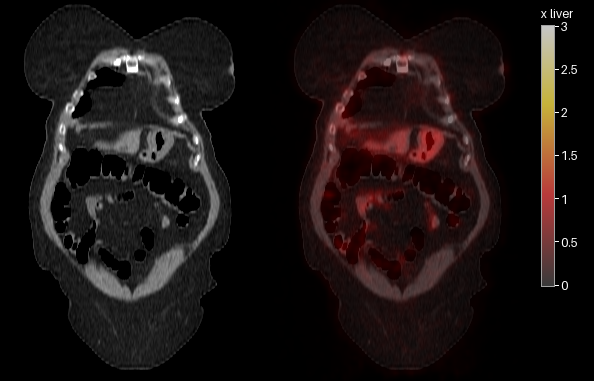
18F-FDG PET/CT, coronal slice; left: CT; right: fused PET/CT.
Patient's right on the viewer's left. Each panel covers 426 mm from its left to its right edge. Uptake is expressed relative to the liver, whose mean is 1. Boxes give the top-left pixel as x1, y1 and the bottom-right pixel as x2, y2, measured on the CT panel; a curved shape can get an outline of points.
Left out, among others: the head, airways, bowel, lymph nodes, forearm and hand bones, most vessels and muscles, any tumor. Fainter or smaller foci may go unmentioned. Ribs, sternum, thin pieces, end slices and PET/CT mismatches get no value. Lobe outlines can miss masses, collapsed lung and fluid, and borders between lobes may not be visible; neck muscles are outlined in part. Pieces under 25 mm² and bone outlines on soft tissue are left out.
The plane lies in the front part of the trunk.
The liver is at x1=114 y1=131 x2=139 y2=152 and x1=97 y1=141 x2=110 y2=149 and x1=71 y1=119 x2=76 y2=124. Right middle lobe at x1=74 y1=94 x2=90 y2=115 and x1=89 y1=84 x2=94 y2=86. Right upper lobe at x1=91 y1=69 x2=121 y2=83. Stomach x1=140 y1=131 x2=173 y2=161: mean uptake 0.9 times the liver's. Sternum: x1=125 y1=56 x2=137 y2=74. Right ribs: x1=89 y1=75 x2=94 y2=80 and x1=74 y1=91 x2=82 y2=96 and x1=66 y1=103 x2=74 y2=111 and x1=60 y1=125 x2=64 y2=133. The left rib is at x1=177 y1=97 x2=178 y2=102.